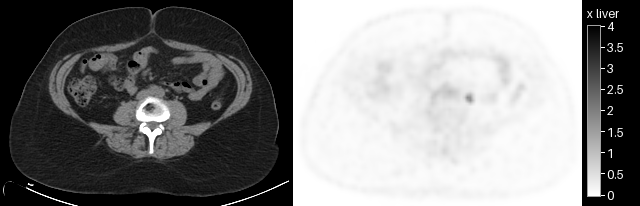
FDG PET/CT, axial slice; left: CT; right: PET, darker meaning more uptake.
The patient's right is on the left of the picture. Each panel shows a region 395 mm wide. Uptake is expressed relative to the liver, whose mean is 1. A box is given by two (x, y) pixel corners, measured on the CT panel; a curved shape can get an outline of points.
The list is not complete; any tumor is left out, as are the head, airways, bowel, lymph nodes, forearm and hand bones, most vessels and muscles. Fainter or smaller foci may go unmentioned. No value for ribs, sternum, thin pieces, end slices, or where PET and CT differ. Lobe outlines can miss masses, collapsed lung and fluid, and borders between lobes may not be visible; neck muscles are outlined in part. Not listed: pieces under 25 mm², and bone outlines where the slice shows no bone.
The slice passes through the abdomen.
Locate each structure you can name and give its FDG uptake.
On this slice:
Aorta: (157, 89)-(163, 95)
Right common iliac artery: (149, 85)-(157, 92)
Inferior vena cava: (138, 91)-(148, 97)
Left deep back muscles: (156, 133)-(191, 157); mean uptake 0.3 times the liver's
Right deep back muscles: (108, 134)-(147, 156); mean uptake 0.3 times the liver's
Left psoas: (170, 101)-(185, 126); mean uptake 0.2 times the liver's
Right psoas: (115, 101)-(134, 124); mean uptake 0.3 times the liver's
Vertebrae (parts of two levels): (137, 98)-(154, 117) and (137, 111)-(168, 121) and (139, 123)-(145, 130) and outline (145, 127) (151, 132) (157, 128) (160, 130) (160, 133) (157, 134) (153, 139) (152, 152) (150, 152) (149, 138) (142, 131)